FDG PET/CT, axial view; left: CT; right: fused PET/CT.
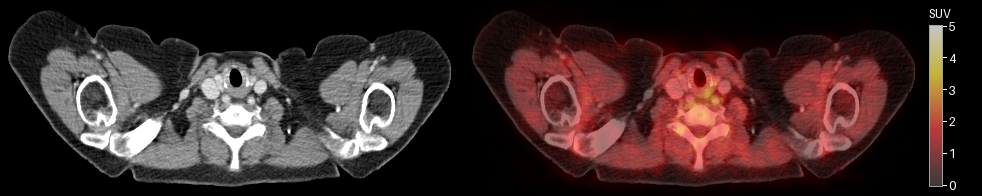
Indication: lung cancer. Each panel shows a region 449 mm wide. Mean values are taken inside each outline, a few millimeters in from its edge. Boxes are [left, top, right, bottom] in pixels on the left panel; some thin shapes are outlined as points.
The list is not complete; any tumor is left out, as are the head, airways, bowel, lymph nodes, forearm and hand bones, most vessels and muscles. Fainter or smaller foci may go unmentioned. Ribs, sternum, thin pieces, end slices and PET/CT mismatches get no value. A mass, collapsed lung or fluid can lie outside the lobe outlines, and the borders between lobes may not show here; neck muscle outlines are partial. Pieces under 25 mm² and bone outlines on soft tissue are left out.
Level of the lower cervical spine.
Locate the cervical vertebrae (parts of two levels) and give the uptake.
At [214, 106, 261, 123] and outline 208,123 218,124 234,139 256,124 261,124 264,131 242,141 236,150 236,166 233,166 233,149 221,135 203,126; SUVmean about 2.5.
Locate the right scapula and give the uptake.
At [81, 127, 112, 148]; SUVmean about 1.0.
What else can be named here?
Right humerus: [76, 75, 116, 128]; SUVmean about 0.8
Left thyroid lobe: [250, 76, 255, 84]
Left deep back muscles (part): [242, 138, 266, 162]; SUVmean about 1.7
Left clavicle: [328, 134, 358, 155]
Right deep back muscles (part): [199, 136, 227, 162]; SUVmean about 1.6
Right thyroid lobe: [215, 75, 222, 90]
Right clavicle: [109, 119, 160, 155]; SUVmean about 1.0
Left scapula: [356, 130, 385, 150]; SUVmean about 1.0
Left humerus: [359, 82, 394, 132]; SUVmean about 1.0